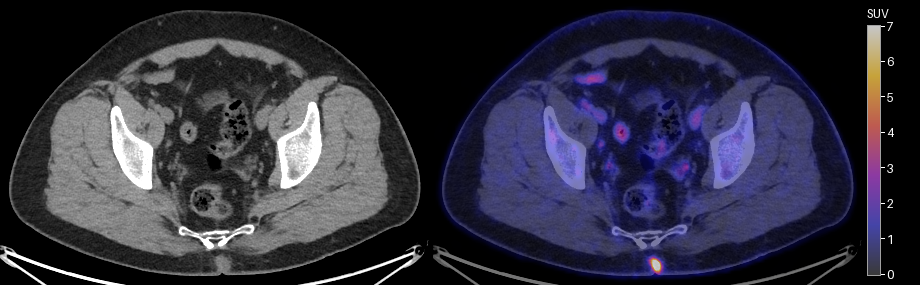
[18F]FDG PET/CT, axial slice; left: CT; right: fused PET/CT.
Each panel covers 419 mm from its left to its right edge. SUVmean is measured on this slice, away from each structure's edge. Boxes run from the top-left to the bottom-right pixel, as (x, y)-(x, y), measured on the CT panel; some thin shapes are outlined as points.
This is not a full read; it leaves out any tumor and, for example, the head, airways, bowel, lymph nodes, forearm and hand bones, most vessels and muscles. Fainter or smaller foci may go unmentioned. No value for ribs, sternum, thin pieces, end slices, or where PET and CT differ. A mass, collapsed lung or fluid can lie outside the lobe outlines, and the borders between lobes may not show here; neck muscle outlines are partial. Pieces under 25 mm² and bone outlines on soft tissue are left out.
Pelvic level.
The left external iliac artery is at (264, 104)-(272, 111). The right external iliac artery is at (154, 104)-(161, 110). Left external iliac vein at (255, 110)-(267, 128). Right external iliac vein at (160, 108)-(173, 123). Left gluteus maximus outline (379, 167) (384, 175) (385, 195) (381, 204) (370, 212) (316, 236) (273, 250) (257, 251) (242, 244) (244, 239) (277, 219) (360, 181): mean SUV 0.6. Right gluteus maximus, (48, 171)-(188, 253), mean SUV 0.6. Left gluteus medius, (315, 95)-(379, 191), mean SUV 0.7. The right gluteus medius is at (53, 103)-(94, 182), mean SUV 0.8. Left gluteus minimus (310, 100)-(342, 182): mean SUV 0.7. The right gluteus minimus is at (85, 102)-(124, 179), mean SUV 0.8. Left iliopsoas muscle (268, 82)-(317, 135): mean SUV 0.7. The right iliopsoas muscle is at (114, 91)-(161, 143), mean SUV 0.7. Left iliac bone, (278, 102)-(321, 188), mean SUV 1.4. Right iliac bone, (110, 106)-(152, 188), mean SUV 1.3. Sacrum at outline (245, 225) (251, 225) (253, 230) (250, 233) (237, 233) (221, 245) (217, 239) (211, 239) (211, 247) (207, 247) (196, 236) (179, 232) (182, 227) (198, 234) (211, 231) (231, 232).
There is increased uptake outside the named organs at (217, 258)-(227, 271) (peak above the display maximum of SUV 7).